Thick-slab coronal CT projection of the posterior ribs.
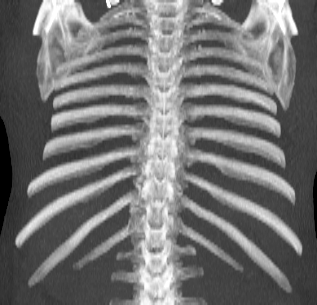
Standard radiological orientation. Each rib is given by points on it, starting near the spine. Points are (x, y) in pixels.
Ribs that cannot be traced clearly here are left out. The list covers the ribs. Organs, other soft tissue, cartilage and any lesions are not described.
Right rib 1: (137, 8) (116, 11)
Right rib 2: (137, 20) (116, 21) (96, 24)
Right rib 3: (137, 33) (116, 35)
Right rib 4: (136, 50) (115, 51) (94, 58)
Right rib 5: (135, 68) (114, 69) (93, 74)
Right rib 6: (134, 90) (113, 89) (93, 93)
Right rib 7: (135, 109) (114, 110) (93, 113)
Right rib 8: (135, 129) (114, 131) (92, 138)
Right rib 9: (132, 150) (111, 156) (89, 165)
Right rib 10: (130, 170) (108, 181) (86, 192)
Right rib 11: (127, 198) (104, 213) (83, 230)
Right rib 12: (125, 232) (104, 246) (84, 259)
Left rib 1: (195, 9) (216, 10)
Left rib 2: (196, 20) (215, 22) (236, 24)
Left rib 3: (195, 36) (216, 34)
Left rib 4: (194, 53) (215, 51) (235, 59)
Left rib 5: (193, 70) (214, 69) (234, 74)
Left rib 6: (193, 90) (213, 88) (234, 93)
Left rib 7: (193, 109) (214, 110) (235, 115)
Left rib 8: (193, 131) (214, 134) (234, 139)
Left rib 9: (191, 154) (211, 158) (231, 166)
Left rib 10: (187, 176) (207, 186) (227, 197)
Left rib 11: (185, 201) (205, 213) (225, 226)
Left rib 12: (183, 228) (204, 241) (226, 256)